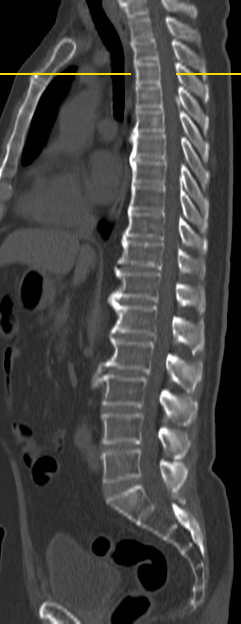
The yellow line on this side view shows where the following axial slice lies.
Level: T4.
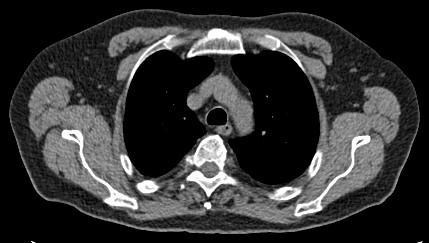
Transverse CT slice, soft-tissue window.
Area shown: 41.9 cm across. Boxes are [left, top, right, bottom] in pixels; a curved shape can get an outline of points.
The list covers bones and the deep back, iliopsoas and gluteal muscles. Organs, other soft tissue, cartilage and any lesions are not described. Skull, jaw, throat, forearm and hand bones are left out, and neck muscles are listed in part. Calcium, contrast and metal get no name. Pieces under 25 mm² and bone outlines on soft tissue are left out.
T4: [192, 136, 225, 169] and [186, 173, 238, 195]. Left rib 2 at [273, 40, 304, 70]. Left rib 3: [309, 153, 321, 176]. Left rib 4 at [269, 188, 299, 199]. Right rib 2 at [128, 39, 165, 85]. The right rib 3 is at [122, 156, 131, 175]. Right rib 4: [138, 180, 158, 192]. Sternum at [190, 29, 243, 55]. Left scapula at outline 365,135 369,140 356,148 351,169 328,189 321,199 321,208 297,215 295,209 298,204 318,197 349,167 352,141 357,136. Right scapula at outline 64,130 81,133 82,153 92,172 114,189 133,198 136,207 111,204 105,200 109,195 108,188 84,166 79,145 63,137. Left paraspinal muscles at [214, 187, 247, 207]. The right paraspinal muscles are at [172, 185, 202, 207].